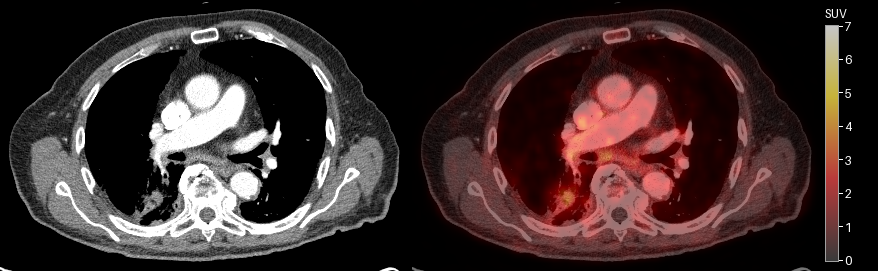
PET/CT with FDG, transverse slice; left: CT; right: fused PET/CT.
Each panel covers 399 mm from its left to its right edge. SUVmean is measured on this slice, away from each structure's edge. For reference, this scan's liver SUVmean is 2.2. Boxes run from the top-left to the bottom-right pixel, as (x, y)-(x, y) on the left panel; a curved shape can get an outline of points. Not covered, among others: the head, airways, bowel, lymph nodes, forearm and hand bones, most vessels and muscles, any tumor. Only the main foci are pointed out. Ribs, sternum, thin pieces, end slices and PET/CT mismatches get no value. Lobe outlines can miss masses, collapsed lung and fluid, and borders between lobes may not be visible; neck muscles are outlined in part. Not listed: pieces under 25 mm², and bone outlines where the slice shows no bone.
Chest.
[{"structure": "left lower lobe", "location": "(239, 151)-(320, 223)", "uptake": "SUVmean about 0.7, well below the liver"}, {"structure": "right lower lobe", "location": "(99, 161)-(156, 213) and (171, 165)-(181, 191) and (155, 212)-(166, 218) and (144, 218)-(151, 224)", "uptake": "SUVmean about 0.7, well below the liver"}, {"structure": "left upper lobe", "location": "(201, 39)-(325, 155)", "uptake": "SUVmean about 0.5, well below the liver"}, {"structure": "right upper lobe", "location": "(85, 51)-(183, 183)", "uptake": "SUVmean about 0.5, well below the liver"}, {"structure": "aorta", "location": "(185, 76)-(218, 107) and (230, 171)-(257, 198)", "uptake": "SUVmean about 2.0, similar to the liver"}, {"structure": "pulmonary artery", "location": "outline (230, 85) (237, 85) (243, 91) (243, 104) (235, 126) (224, 127) (201, 143) (156, 154) (155, 144) (159, 138) (214, 107) and (269, 159)-(275, 167)", "uptake": "SUVmean about 2.2, similar to the liver"}, {"structure": "left deep back muscles", "location": "(215, 232)-(244, 244)"}, {"structure": "right deep back muscles", "location": "(167, 230)-(203, 246)", "uptake": "SUVmean about 1.0"}, {"structure": "left scapula", "location": "outline (349, 168) (354, 168) (358, 174) (340, 188) (335, 200) (325, 210) (300, 226) (307, 215) (322, 209) (332, 200)"}, {"structure": "right scapula", "location": "outline (59, 182) (64, 182) (68, 186) (74, 203) (89, 220) (108, 228) (118, 239) (114, 239) (103, 228) (85, 220) (74, 207) (71, 199) (56, 191) (56, 185)"}, {"structure": "sternum", "location": "(191, 27)-(218, 43)"}, {"structure": "vertebrae (parts of two levels)", "location": "(179, 164)-(203, 192) and (202, 170)-(217, 181) and outline (189, 191) (195, 199) (220, 196) (221, 215) (240, 227) (244, 234) (235, 234) (220, 226) (195, 226) (173, 237) (170, 232) (173, 228) (192, 215) (193, 202) (187, 195) and (202, 230)-(214, 240)", "uptake": "SUVmean about 1.3"}, {"structure": "right ribs", "location": "(113, 50)-(144, 72) and (82, 85)-(97, 110) and (76, 128)-(84, 154) and (82, 168)-(94, 194) and outline (186, 202) (190, 206) (188, 216) (163, 235) (132, 234) (112, 220) (112, 216) (139, 227) (157, 227) (175, 219) (184, 210)"}, {"structure": "left ribs", "location": "(275, 39)-(283, 46) and (313, 65)-(331, 92) and (326, 119)-(334, 146) and (318, 158)-(328, 187) and outline (230, 203) (234, 204) (232, 212) (236, 216) (258, 225) (274, 224) (299, 208) (308, 207) (294, 224) (285, 229) (252, 234) (225, 217) (224, 208)"}]
A focus of increased uptake lies in the chest, right of the midline, at (150, 191)-(160, 205); peak SUV 3.7 in this picture. There is a focus of increased uptake in the chest, near the midline, next to the spine (peak SUV 3.5 in this picture), at (188, 152)-(199, 160).